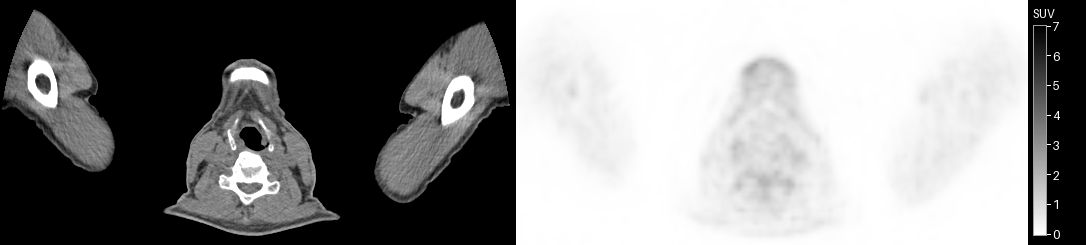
PET/CT with FDG, transverse slice; left: CT; right: PET, darker meaning more uptake.
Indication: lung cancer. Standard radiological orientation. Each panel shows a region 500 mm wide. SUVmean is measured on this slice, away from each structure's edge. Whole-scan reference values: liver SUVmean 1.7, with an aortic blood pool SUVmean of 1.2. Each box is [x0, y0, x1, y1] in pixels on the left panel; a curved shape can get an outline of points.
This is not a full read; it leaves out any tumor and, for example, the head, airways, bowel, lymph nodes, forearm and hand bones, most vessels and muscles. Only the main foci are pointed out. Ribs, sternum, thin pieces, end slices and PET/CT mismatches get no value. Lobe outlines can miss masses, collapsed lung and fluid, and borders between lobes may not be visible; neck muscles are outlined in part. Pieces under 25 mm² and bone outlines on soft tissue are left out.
Level of the middle cervical spine.
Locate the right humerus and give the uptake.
At [28, 57, 57, 108]; SUVmean 0.6.
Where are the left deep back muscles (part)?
At [255, 198, 270, 214].
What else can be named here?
Cervical vertebrae (parts of two levels): [243, 152, 260, 167] and outline 240,154 247,158 245,167 241,165 239,168 240,173 251,177 254,172 261,171 258,161 262,161 268,172 265,179 269,183 279,183 276,193 263,193 244,203 236,191 220,187 220,175 230,178 234,174 232,168; SUVmean 1.3
Left humerus: [441, 75, 473, 126]; SUVmean 0.5